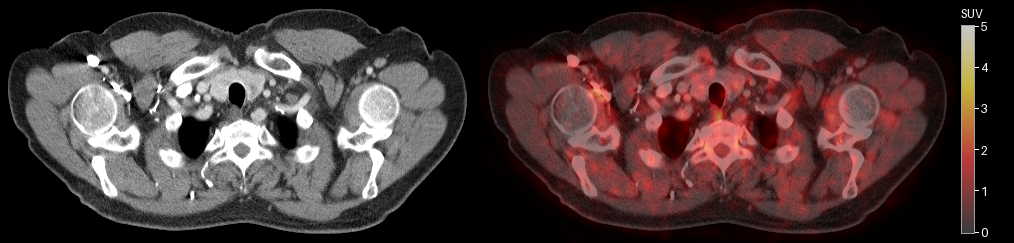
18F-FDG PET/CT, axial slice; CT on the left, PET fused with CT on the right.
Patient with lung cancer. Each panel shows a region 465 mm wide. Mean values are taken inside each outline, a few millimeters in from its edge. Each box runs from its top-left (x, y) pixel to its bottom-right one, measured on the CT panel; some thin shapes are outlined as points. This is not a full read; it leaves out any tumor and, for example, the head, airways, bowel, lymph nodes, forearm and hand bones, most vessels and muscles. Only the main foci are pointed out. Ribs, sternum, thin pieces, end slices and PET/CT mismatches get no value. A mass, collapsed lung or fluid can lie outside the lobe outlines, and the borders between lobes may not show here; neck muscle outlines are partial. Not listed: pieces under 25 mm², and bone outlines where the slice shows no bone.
Lower neck and top of the chest.
Upper lobe of the left lung at (283, 127) to (294, 146). Upper lobe of the right lung: (180, 120) to (205, 155). The left lobe of the thyroid is at (238, 70) to (264, 100), mean SUV 1.3. Right lobe of the thyroid (210, 69) to (237, 101): mean SUV 1.4. The left paraspinal muscles are at (249, 162) to (280, 192), mean SUV 0.8. The right paraspinal muscles are at (206, 162) to (239, 192), mean SUV 0.9. The left clavicle is at (255, 49) to (300, 81), mean SUV 0.9. Right clavicle, (170, 56) to (217, 86), mean SUV 0.6. The left humerus is at (358, 84) to (398, 128), mean SUV 0.5. The right humerus is at (71, 84) to (117, 137), mean SUV 0.5. Left scapula outline (361, 123) (373, 129) (392, 126) (390, 134) (376, 146) (383, 160) (375, 176) (376, 193) (371, 197) (363, 196) (371, 173) (370, 156) (340, 144) (337, 139) (341, 127) (352, 132): mean SUV 1.1. The right scapula is at outline (131, 125) (139, 132) (138, 145) (134, 149) (111, 153) (105, 159) (107, 176) (116, 190) (116, 194) (110, 196) (104, 192) (91, 163) (103, 151) (89, 143) (87, 138) (101, 135) (113, 126) (123, 131), mean SUV 0.8. Vertebrae (parts of two levels), (221, 120) to (259, 138) and outline (254, 136) (257, 144) (270, 151) (273, 158) (255, 158) (243, 170) (243, 175) (233, 159) (211, 163) (211, 157) (223, 149) (226, 139) (242, 140), mean SUV 1.7. The right ribs are at (166, 114) to (180, 130) and (206, 131) to (222, 150) and (160, 150) to (180, 166). The left ribs are at (297, 110) to (311, 127) and (260, 128) to (275, 144) and (295, 147) to (317, 161).